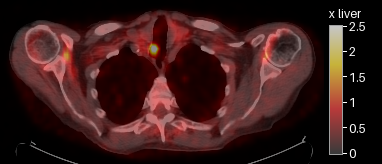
PET/CT with FDG, axial view; PET fused with CT.
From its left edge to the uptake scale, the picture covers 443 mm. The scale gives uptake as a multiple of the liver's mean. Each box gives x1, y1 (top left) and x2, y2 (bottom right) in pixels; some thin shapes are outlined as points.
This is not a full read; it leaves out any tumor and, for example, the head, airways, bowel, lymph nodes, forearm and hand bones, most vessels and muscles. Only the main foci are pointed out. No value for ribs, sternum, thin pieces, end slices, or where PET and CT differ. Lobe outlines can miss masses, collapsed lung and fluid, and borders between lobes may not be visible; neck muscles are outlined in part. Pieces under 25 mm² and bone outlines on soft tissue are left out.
The slice passes through the thoracic inlet.
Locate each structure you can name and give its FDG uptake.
Left lower lobe: x1=177 y1=102 x2=218 y2=119. Left upper lobe at x1=166 y1=47 x2=225 y2=102. Right upper lobe at x1=97 y1=49 x2=156 y2=122. Left thyroid lobe: x1=168 y1=20 x2=176 y2=45. The right thyroid lobe is at x1=142 y1=21 x2=153 y2=41. Left deep back muscles: x1=165 y1=125 x2=182 y2=139. Right deep back muscles at x1=139 y1=125 x2=158 y2=139. The left clavicle is at x1=195 y1=21 x2=218 y2=29. Right clavicle: x1=95 y1=24 x2=116 y2=35. Left humerus: x1=264 y1=29 x2=300 y2=67. The right humerus is at x1=25 y1=25 x2=59 y2=63. Left scapula: outline 264,57 278,67 280,72 263,83 254,106 245,117 222,132 230,121 234,121 249,109 258,95 260,67 and x1=252 y1=35 x2=263 y2=45. The right scapula is at outline 58,54 66,57 62,86 67,98 81,115 95,124 99,134 89,122 74,113 64,99 55,74 51,70 44,69 45,65 and x1=61 y1=34 x2=72 y2=49. Vertebrae (parts of three levels) at x1=149 y1=80 x2=170 y2=97 and x1=150 y1=98 x2=169 y2=110 and outline 170,114 173,115 172,119 167,121 163,126 163,141 159,127 149,120 147,115 162,119 and x1=172 y1=120 x2=185 y2=130 and x1=135 y1=123 x2=149 y2=133. The right ribs are at x1=107 y1=50 x2=117 y2=58 and x1=91 y1=70 x2=98 y2=78 and x1=92 y1=89 x2=96 y2=98 and x1=141 y1=98 x2=148 y2=108 and x1=97 y1=109 x2=105 y2=117 and x1=114 y1=118 x2=143 y2=131. Left ribs: x1=201 y1=46 x2=213 y2=54 and x1=221 y1=64 x2=228 y2=72 and x1=225 y1=85 x2=229 y2=95 and x1=171 y1=98 x2=176 y2=106 and x1=217 y1=107 x2=225 y2=116 and outline 178,117 205,125 209,128 193,128 187,125 185,121 178,119.
A focus of increased uptake lies in the chest, near the midline, at x1=149 y1=44 x2=158 y2=54; peak above 2.5 times the liver's mean, the top of the scale.